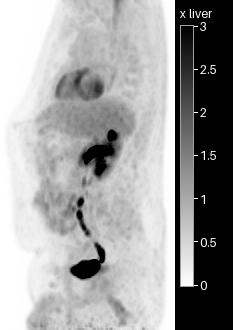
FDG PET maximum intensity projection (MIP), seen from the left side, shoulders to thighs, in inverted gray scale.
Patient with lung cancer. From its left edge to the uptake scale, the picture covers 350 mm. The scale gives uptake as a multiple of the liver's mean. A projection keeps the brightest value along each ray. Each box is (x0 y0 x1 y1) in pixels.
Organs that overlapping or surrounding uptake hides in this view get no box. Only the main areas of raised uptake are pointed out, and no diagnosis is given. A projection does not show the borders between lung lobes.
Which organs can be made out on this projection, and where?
Organs that stand out:
- Heart: (48 67 115 110); peak uptake 2.6 times the liver's mean
- Liver: (28 90 135 150); projected value about 1.3 x the liver's mean
- Urinary bladder: (66 244 105 280); peak above 3 times the liver's mean, the top of the scale
- Kidney region: (72 127 126 190); peak above 3 times the liver's mean, the top of the scale
Focal uptake at the level of the lower neck, at (114 0 120 8): peak uptake 1.6 times the liver's mean.
Further increased uptake at (75 209 86 232), (75 197 84 208) and (94 242 98 248) (highest among them: peak above 3 times the liver's mean, the top of the scale) lies outside the named organs, though on this projection it may overlap them. There is also increased uptake at (84 229 90 235) on this projection (peak uptake 2.8 times the liver's mean).